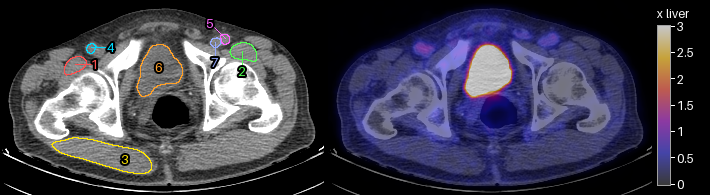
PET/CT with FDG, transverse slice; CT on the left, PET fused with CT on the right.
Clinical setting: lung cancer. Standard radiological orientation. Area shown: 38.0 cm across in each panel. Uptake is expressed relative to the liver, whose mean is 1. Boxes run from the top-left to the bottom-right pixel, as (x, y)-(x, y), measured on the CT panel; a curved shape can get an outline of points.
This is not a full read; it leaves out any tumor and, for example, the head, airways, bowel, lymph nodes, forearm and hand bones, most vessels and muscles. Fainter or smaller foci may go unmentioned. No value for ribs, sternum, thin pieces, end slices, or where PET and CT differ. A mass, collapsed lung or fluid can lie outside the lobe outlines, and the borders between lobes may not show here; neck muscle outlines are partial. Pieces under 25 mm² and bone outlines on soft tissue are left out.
The slice passes through the pelvis.
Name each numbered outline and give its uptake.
1: right iliopsoas, mean uptake 0.3 times the liver's
2: left iliopsoas, mean uptake 0.3 times the liver's
3: right gluteus maximus, mean uptake 0.3 times the liver's
4: right femoral artery
5: left femoral artery
6: urinary bladder, peak above 3 times the liver's mean, the top of the scale
7: left femoral vein
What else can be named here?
Right femoral vein: (94, 46)-(104, 56)
Left gluteus maximus: (179, 131)-(278, 170); mean uptake 0.3 times the liver's
Left hip bone around the acetabulum: outline (185, 43) (225, 60) (224, 65) (212, 74) (209, 85) (214, 92) (238, 107) (208, 130) (203, 129) (206, 115) (204, 73) (188, 56); mean uptake 0.3 times the liver's
Right hip bone around the acetabulum: outline (131, 41) (138, 41) (140, 48) (135, 61) (120, 72) (117, 81) (118, 116) (122, 131) (122, 135) (117, 137) (99, 130) (89, 116) (113, 94) (111, 85) (98, 71) (123, 52); mean uptake 0.5 times the liver's
Left femur: (215, 62)-(281, 133); mean uptake 0.1 times the liver's
Right femur: (35, 72)-(108, 138); mean uptake 0.2 times the liver's